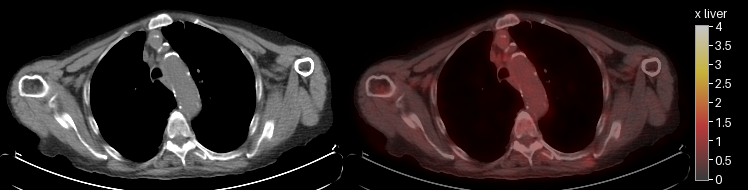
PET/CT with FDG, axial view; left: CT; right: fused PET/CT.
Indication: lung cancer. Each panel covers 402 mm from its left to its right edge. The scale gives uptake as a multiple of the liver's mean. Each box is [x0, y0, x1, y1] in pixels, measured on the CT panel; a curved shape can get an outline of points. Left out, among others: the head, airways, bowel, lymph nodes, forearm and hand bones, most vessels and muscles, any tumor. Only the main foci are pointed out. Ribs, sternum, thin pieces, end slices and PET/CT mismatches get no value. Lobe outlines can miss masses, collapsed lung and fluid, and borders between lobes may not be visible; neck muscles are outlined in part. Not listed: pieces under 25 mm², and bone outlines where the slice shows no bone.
Thoracic level.
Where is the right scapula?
Outline 64,113 68,114 80,137 96,152 100,154 105,154 105,158 95,155 79,138 71,126 65,127 62,125 57,116 61,116.
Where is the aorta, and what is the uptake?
At [162, 56, 199, 113]; mean uptake 0.7 times the liver's.
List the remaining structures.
Left upper lobe: [163, 23, 254, 114]; mean uptake 0.1 times the liver's
Vertebrae (parts of two levels): [167, 115, 190, 137] and [167, 142, 189, 162] and [183, 142, 192, 147] and [195, 151, 205, 158]; mean uptake 0.8 times the liver's
Right ribs: [99, 38, 120, 60] and [84, 85, 88, 103] and [90, 118, 98, 133] and [106, 147, 121, 160]
Left scapula: outline 268,121 272,121 273,123 270,137 264,137 257,148 259,150 251,156 248,155 248,153 254,150 256,142
Left deep back muscles: [186, 152, 204, 165]
Left ribs: [242, 50, 253, 63] and [256, 81, 260, 98] and [249, 117, 257, 134] and outline 193,139 210,152 237,152 237,154 226,159 209,157 195,145
Right humerus: [18, 75, 50, 97]; mean uptake 0.4 times the liver's
Sternum: [148, 14, 171, 29]
Left humerus: [294, 57, 313, 75]; mean uptake 0.3 times the liver's
Right lower lobe: [138, 148, 155, 160]
Left lower lobe: [192, 106, 254, 151]; mean uptake 0.1 times the liver's
Right upper lobe: [91, 32, 174, 160]; mean uptake 0.1 times the liver's
Right deep back muscles: [157, 152, 179, 167]